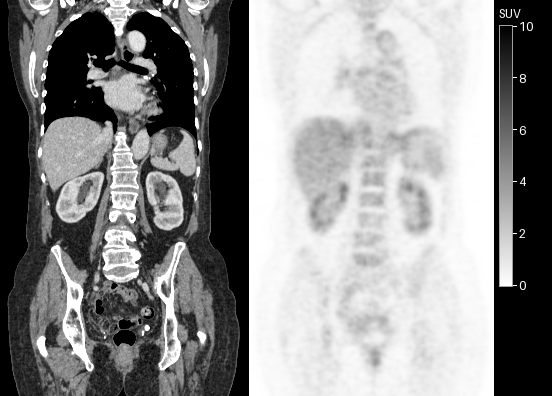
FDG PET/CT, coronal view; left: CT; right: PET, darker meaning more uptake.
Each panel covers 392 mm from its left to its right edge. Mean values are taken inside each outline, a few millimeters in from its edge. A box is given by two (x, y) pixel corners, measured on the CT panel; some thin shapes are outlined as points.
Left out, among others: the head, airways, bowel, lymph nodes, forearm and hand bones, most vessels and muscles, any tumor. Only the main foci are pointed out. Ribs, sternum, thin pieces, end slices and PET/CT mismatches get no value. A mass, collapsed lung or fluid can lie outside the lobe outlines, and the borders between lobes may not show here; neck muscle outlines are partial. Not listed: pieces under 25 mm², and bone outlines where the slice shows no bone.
The plane lies in the middle of the trunk.
On this slice:
Right adrenal gland: (95, 162)-(100, 168)
Left kidney: (145, 171)-(182, 229)
Right kidney: (56, 171)-(103, 222)
Liver: (42, 116)-(105, 190); SUVmean 2.9 outside the focus
Left lower lobe: (147, 76)-(196, 136); SUVmean 0.5
Right lower lobe: (44, 79)-(116, 128); SUVmean 0.5
Right middle lobe: (45, 72)-(85, 87)
Left upper lobe: (127, 12)-(193, 81); SUVmean 0.5
Right upper lobe: (46, 12)-(114, 75); SUVmean 0.5
Spleen: (150, 130)-(196, 175); SUVmean 2.2
Stomach: (152, 134)-(166, 153); SUVmean 2.8
Myocardium: (152, 109)-(157, 112)
Left atrium: (105, 77)-(141, 108); SUVmean 2.0
Aorta: (131, 129)-(149, 158) and (128, 31)-(144, 50); SUVmean 2.4
Right iliac vein: (94, 272)-(99, 280)
Inferior vena cava: (101, 120)-(113, 146)
Pulmonary artery: (133, 57)-(154, 66) and (89, 70)-(107, 78); SUVmean 2.4
Left gluteus maximus: (202, 299)-(212, 329) and (191, 374)-(198, 385)
Right gluteus maximus: (30, 300)-(36, 318)
Left gluteus medius: (177, 250)-(204, 320); SUVmean 0.7
Right gluteus medius: (37, 254)-(59, 326); SUVmean 0.7
Right gluteus minimus: (58, 287)-(65, 319)
Left psoas: (138, 190)-(147, 232)
Left iliacus: (159, 255)-(169, 271)
Right psoas: outline (107, 184) (108, 194) (102, 223) (102, 234) (97, 244) (97, 250) (92, 253) (91, 242) (98, 207); SUVmean 0.7
Right iliacus: (61, 253)-(85, 283); SUVmean 0.7
Left ilium and ischium: (157, 242)-(185, 369); SUVmean 1.3
Right ilium, acetabulum and ischium: outline (54, 245) (58, 246) (60, 258) (67, 275) (81, 289) (79, 314) (81, 326) (83, 327) (83, 346) (92, 364) (91, 370) (86, 368) (86, 362) (74, 351) (62, 328) (62, 321) (67, 308) (68, 289) (66, 279) (56, 257) (51, 252) (51, 246); SUVmean 1.3
Sacrum: (107, 272)-(136, 281)
Left clavicle: (163, 0)-(170, 5)
Right clavicle: (65, 0)-(73, 5)
Left femur: (198, 331)-(204, 343)
Right femur: (37, 336)-(47, 356)
Left humerus: (185, 0)-(208, 10); SUVmean 0.4
Right humerus: (29, 0)-(52, 10); SUVmean 0.5
Left scapula: (202, 58)-(207, 94) and (188, 7)-(198, 14) and (173, 0)-(177, 6)
Right scapula: (29, 51)-(37, 96) and (39, 9)-(48, 14) and (59, 0)-(64, 6)
Vertebrae (parts of 11 levels): (94, 0)-(102, 1) and (107, 0)-(129, 5) and (108, 7)-(127, 20) and (112, 21)-(124, 31) and (119, 132)-(122, 134) and (114, 135)-(128, 150) and (111, 152)-(135, 168) and (110, 171)-(137, 187) and (111, 191)-(136, 208) and (109, 210)-(134, 226) and (103, 229)-(134, 247) and (103, 249)-(139, 269); SUVmean 2.6
Right ribs: (70, 15)-(80, 20) and (54, 30)-(61, 35) and (46, 46)-(50, 50) and (43, 60)-(47, 67) and (42, 74)-(44, 80) and (42, 90)-(45, 96) and (40, 103)-(44, 112) and (40, 124)-(43, 135) and (37, 148)-(41, 157) and (42, 173)-(44, 181)
Left ribs: (131, 9)-(133, 12) and (148, 10)-(160, 15) and (171, 27)-(179, 33) and (185, 41)-(190, 46) and (190, 53)-(193, 59) and (194, 68)-(196, 75) and (194, 82)-(196, 89) and (194, 96)-(196, 104) and (194, 118)-(198, 128) and (197, 141)-(200, 150) and (197, 167)-(199, 176) and (194, 194)-(196, 199)
Increased uptake in or close to the left kidney lies at (157, 184)-(162, 189) and (170, 192)-(173, 195); brightest of these: peak SUV 4.8 in this picture. On PET there is increased uptake at (63, 210)-(66, 216), (66, 199)-(69, 203) and (91, 185)-(97, 199), in or next to the right kidney (highest among them: peak SUV 5.1 in this picture).
A focus of increased uptake lies in the liver, at (93, 136)-(98, 139); peak SUV 4.6 in this picture.